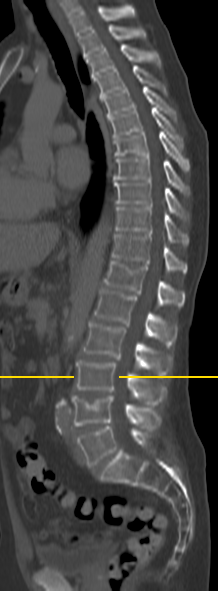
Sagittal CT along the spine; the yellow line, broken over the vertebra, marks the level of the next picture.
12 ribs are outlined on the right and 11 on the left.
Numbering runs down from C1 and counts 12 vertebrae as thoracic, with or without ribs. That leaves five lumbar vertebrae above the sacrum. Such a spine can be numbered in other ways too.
The line crosses the L3 vertebral body.
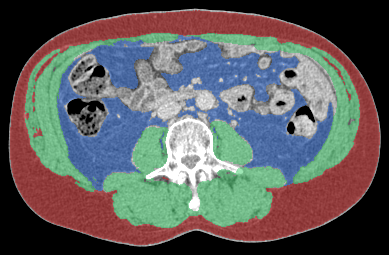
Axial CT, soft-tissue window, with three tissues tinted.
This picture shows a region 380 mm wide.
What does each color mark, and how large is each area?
Green: skeletal muscle, 178 cm²
Red: subcutaneous fat, 208 cm²
Blue: visceral fat, 145 cm²